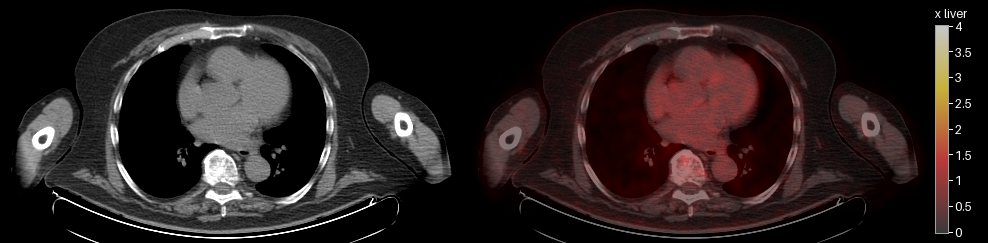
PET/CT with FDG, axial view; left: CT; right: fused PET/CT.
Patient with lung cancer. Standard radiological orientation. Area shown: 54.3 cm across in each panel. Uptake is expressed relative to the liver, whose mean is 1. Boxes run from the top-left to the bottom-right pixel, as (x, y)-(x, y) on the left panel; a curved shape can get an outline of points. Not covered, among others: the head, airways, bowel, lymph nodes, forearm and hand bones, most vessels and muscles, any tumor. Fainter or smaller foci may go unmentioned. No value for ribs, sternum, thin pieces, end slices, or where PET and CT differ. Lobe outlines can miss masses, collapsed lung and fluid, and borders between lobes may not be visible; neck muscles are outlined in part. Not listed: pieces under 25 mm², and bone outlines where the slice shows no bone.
The slice passes through the chest.
Structures:
Lower lobe of the left lung: (256, 131)-(324, 196); about 0.3 x liver
Lower lobe of the right lung: (120, 129)-(215, 197); about 0.3 x liver
Middle lobe of the right lung: (120, 46)-(187, 137); about 0.3 x liver
Upper lobe of the left lung: (265, 45)-(325, 135); about 0.2 x liver
Heart muscle: (235, 61)-(289, 121); about 0.9 x liver
Left atrium: (195, 103)-(256, 144); about 0.8 x liver
Right atrium: (177, 70)-(196, 117); about 0.8 x liver
Left ventricle: (244, 74)-(275, 113)
Right ventricle: (203, 46)-(252, 83); about 0.6 x liver
Aorta: (197, 82)-(223, 108) and (244, 155)-(270, 182); about 0.8 x liver
Left paraspinal muscles: (228, 202)-(262, 214); about 0.3 x liver
Right paraspinal muscles: (180, 201)-(218, 215); about 0.3 x liver
Left humerus: (395, 112)-(411, 136); about 0.3 x liver
Right humerus: (32, 126)-(54, 149); about 0.2 x liver
Sternum: (208, 26)-(244, 38)
Vertebrae (parts of two levels): (205, 150)-(237, 185) and (206, 192)-(240, 203) and (221, 206)-(224, 215); about 0.8 x liver
Right ribs: (125, 62)-(139, 80) and (114, 93)-(121, 111) and (111, 125)-(118, 145) and (118, 163)-(142, 196)
Left ribs: (294, 50)-(315, 72) and (324, 90)-(331, 106) and (326, 118)-(332, 133) and (320, 146)-(329, 167) and outline (309, 183) (311, 183) (310, 187) (297, 200) (289, 203) (279, 203)